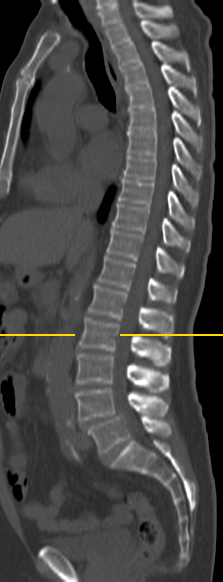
Sagittal CT along the spine; the yellow line, broken over the vertebra, marks the level of the next picture.
The line crosses the L2 vertebral body.
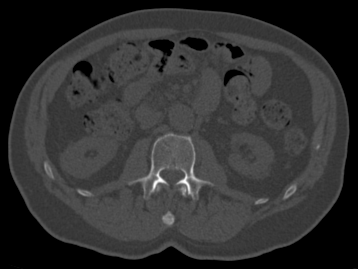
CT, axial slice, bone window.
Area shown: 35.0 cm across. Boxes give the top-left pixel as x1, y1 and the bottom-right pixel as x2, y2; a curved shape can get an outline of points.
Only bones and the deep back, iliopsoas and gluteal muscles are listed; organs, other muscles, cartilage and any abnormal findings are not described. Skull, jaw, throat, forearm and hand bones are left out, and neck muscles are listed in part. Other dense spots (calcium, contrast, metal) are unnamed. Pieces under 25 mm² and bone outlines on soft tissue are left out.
| Structure | Location |
|---|---|
| part of L1 | x1=163 y1=212 x2=173 y2=224 and x1=180 y1=188 x2=185 y2=194 |
| L2 vertebra | x1=128 y1=134 x2=213 y2=199 |
| left 11th rib | x1=283 y1=183 x2=296 y2=197 |
| left 12th rib | x1=255 y1=198 x2=267 y2=203 |
| right 11th rib | x1=45 y1=160 x2=53 y2=177 |
| right 12th rib | x1=77 y1=189 x2=91 y2=194 |
| left deep back muscles | x1=179 y1=192 x2=247 y2=239 |
| right deep back muscles | x1=86 y1=191 x2=162 y2=237 |
| left psoas | x1=199 y1=141 x2=224 y2=182 |
| right psoas | x1=125 y1=140 x2=147 y2=177 |